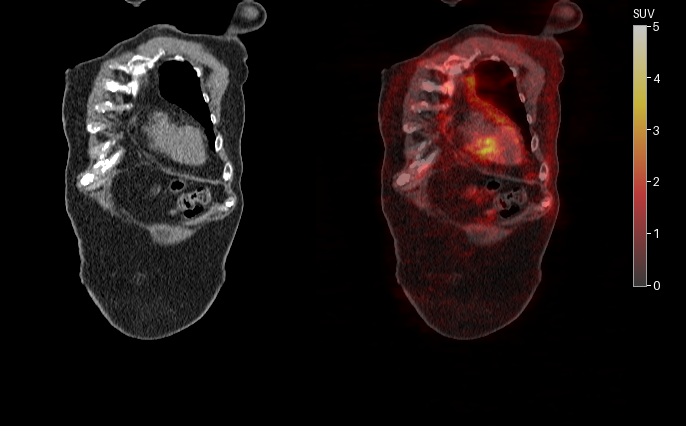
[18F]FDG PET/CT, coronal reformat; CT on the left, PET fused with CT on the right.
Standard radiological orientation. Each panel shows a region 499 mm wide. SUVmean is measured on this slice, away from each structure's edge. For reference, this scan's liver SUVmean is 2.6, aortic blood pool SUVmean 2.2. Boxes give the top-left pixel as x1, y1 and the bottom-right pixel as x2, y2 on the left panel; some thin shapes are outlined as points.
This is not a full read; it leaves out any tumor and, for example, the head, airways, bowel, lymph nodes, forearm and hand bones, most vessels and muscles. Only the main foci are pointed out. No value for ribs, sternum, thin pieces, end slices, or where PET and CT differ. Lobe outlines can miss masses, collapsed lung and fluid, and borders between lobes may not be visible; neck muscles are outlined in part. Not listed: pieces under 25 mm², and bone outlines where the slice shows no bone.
The plane lies in the front part of the trunk.
The upper lobe of the left lung is at x1=159 y1=60 x2=213 y2=149, mean SUV 0.5, well below the liver. Stomach with its contents at x1=168 y1=178 x2=185 y2=192. The heart muscle is at x1=179 y1=126 x2=204 y2=162, mean SUV 1.5, below the liver. The right ventricle is at x1=143 y1=111 x2=187 y2=162, mean SUV 1.6, below the liver. Sternum: x1=127 y1=56 x2=151 y2=95. Right ribs at x1=107 y1=83 x2=109 y2=89 and x1=88 y1=126 x2=90 y2=132. Left ribs at x1=175 y1=56 x2=182 y2=59 and x1=194 y1=68 x2=199 y2=76 and x1=204 y1=94 x2=208 y2=102 and x1=211 y1=114 x2=215 y2=123 and x1=214 y1=135 x2=221 y2=149 and x1=224 y1=161 x2=231 y2=174.